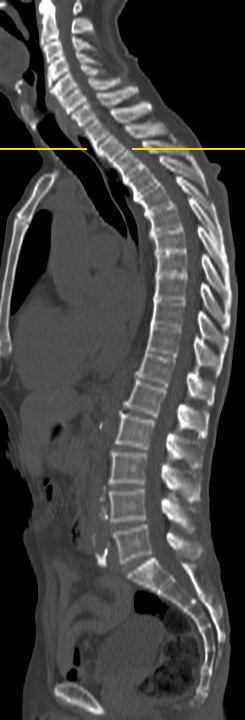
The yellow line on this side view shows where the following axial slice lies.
The line crosses the T2 vertebral body.
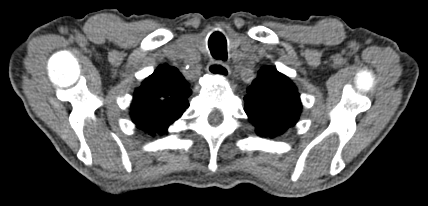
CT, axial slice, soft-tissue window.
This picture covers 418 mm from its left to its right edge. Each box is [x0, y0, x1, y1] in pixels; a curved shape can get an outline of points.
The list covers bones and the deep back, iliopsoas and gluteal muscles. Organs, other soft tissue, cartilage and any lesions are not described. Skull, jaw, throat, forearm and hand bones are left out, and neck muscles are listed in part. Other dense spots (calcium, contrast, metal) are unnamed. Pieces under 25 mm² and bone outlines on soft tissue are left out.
Part of T1 at [202, 75, 221, 78]. T2 vertebra: [196, 79, 235, 107]. Part of T3 at outline 203,108 208,110 205,118 214,128 223,122 224,109 231,109 231,117 240,124 218,145 214,169 209,166 211,149 204,135 194,128 183,127 196,120. The part of T4 is at [238, 139, 251, 149] and [180, 140, 191, 148]. The left 1st rib is at [276, 63, 295, 76]. The left 2nd rib is at [300, 94, 313, 107]. The left 3rd rib is at [235, 99, 246, 117] and [296, 120, 309, 133]. The left 4th rib is at [248, 136, 288, 152]. Right 1st rib: [136, 68, 152, 79]. Right 2nd rib at [119, 94, 131, 108]. Right 3rd rib at [169, 103, 195, 132] and [120, 120, 133, 133]. The right 4th rib is at [146, 135, 178, 149]. The left clavicle is at [248, 26, 278, 43]. Right clavicle at [141, 28, 173, 50]. Left humerus: [351, 69, 374, 93]. The right humerus is at [47, 50, 82, 87]. Left scapula: outline 348,84 364,93 370,105 355,116 355,130 340,152 343,167 335,174 330,172 338,144 336,136 330,135 310,149 302,172 293,179 302,151 329,127 327,112 341,99. Right scapula: outline 83,77 88,90 103,99 94,110 93,119 83,129 91,154 89,164 78,157 80,140 69,121 72,105 56,95 56,88 67,88 and [114, 137, 129, 170]. Left deep back muscles at [220, 139, 241, 162]. Right deep back muscles: [182, 136, 208, 164].